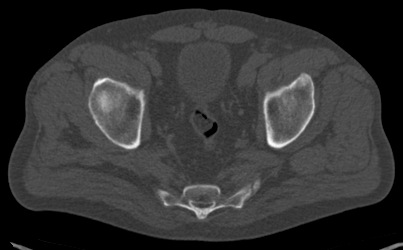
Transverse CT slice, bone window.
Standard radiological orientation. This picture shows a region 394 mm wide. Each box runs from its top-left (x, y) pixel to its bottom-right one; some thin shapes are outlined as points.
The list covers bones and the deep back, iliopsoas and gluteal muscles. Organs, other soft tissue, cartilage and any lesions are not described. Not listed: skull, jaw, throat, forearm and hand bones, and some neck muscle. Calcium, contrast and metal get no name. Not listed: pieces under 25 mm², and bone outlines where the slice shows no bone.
The slice passes through the pelvis.
The left iliac bone and acetabulum are at (263, 73) to (314, 148). Right iliac bone and acetabulum: (89, 76) to (145, 148). Sacrum at (158, 185) to (251, 219). The left gluteus maximus is at (244, 171) to (376, 219). Right gluteus maximus: (26, 162) to (162, 224). Left gluteus medius at (292, 82) to (369, 172). Right gluteus medius: (35, 86) to (77, 164). Left gluteus minimus: outline (329, 74) (337, 77) (331, 116) (316, 136) (300, 144) (301, 136) (320, 110) (324, 79). Right gluteus minimus at (66, 82) to (106, 144). Left iliopsoas muscle at (260, 49) to (326, 85). Right iliopsoas muscle: (83, 45) to (145, 84).